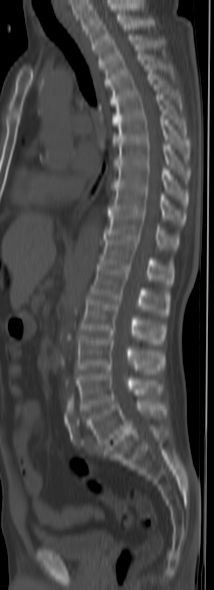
CT, curved sagittal reformat along the spine, bone window.
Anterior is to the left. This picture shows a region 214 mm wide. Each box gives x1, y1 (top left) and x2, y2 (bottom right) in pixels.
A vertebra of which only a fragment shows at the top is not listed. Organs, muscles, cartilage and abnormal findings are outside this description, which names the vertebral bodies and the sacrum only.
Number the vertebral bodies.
Vertebral bodies, top to bottom:
C7: x1=71 y1=0 x2=82 y2=10 (only partly shown)
T1: x1=80 y1=9 x2=97 y2=26
T2: x1=89 y1=25 x2=107 y2=44
T3: x1=98 y1=43 x2=116 y2=60
T4: x1=104 y1=60 x2=125 y2=79
T5: x1=112 y1=75 x2=135 y2=99
T6: x1=116 y1=100 x2=143 y2=119
T7: x1=118 y1=115 x2=148 y2=139
T8: x1=119 y1=145 x2=149 y2=164
T9: x1=118 y1=165 x2=148 y2=189
T10: x1=115 y1=190 x2=146 y2=214
T11: x1=110 y1=215 x2=143 y2=239
T12: x1=101 y1=240 x2=135 y2=269
L1: x1=91 y1=270 x2=126 y2=299
L2: x1=82 y1=300 x2=117 y2=329
L3: x1=77 y1=340 x2=112 y2=369
L4: x1=77 y1=375 x2=112 y2=409
L5: x1=89 y1=408 x2=124 y2=444
Sacrum and coccyx: x1=105 y1=425 x2=187 y2=579